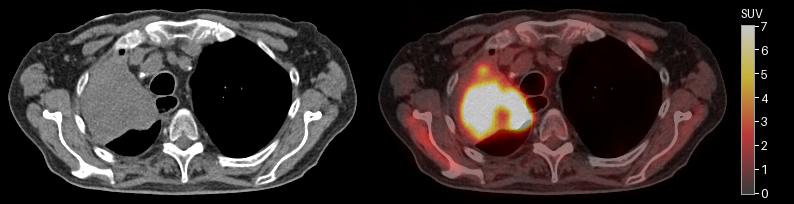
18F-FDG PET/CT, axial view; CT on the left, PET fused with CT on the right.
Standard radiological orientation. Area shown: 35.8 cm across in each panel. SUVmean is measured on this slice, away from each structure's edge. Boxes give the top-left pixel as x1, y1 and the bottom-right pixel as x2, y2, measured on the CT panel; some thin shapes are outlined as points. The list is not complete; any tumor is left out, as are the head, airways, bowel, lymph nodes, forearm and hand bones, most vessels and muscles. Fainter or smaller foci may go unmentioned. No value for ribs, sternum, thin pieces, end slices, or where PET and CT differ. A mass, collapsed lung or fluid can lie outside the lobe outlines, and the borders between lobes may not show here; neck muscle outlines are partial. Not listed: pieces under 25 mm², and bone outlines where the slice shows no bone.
The slice passes through the chest.
Lower lobe of the left lung at x1=214 y1=138 x2=264 y2=156. Upper lobe of the left lung x1=191 y1=38 x2=290 y2=143: mean SUV 0.2. Upper lobe of the right lung at x1=105 y1=135 x2=153 y2=154. Left paraspinal muscles, x1=189 y1=156 x2=216 y2=174, mean SUV 0.6. Right paraspinal muscles x1=148 y1=156 x2=178 y2=177: mean SUV 0.7. Left clavicle at x1=197 y1=32 x2=208 y2=38. Right clavicle: x1=150 y1=33 x2=160 y2=41. Left scapula: outline 306,111 319,112 320,117 308,123 304,143 279,164 272,180 261,182 259,178 268,174 281,158 302,141. Right scapula at outline 46,110 60,112 61,133 65,143 92,166 111,170 111,178 100,173 83,177 73,173 78,169 79,162 62,143 56,122 43,115. The sternum is at x1=152 y1=20 x2=206 y2=38. Vertebra, x1=169 y1=110 x2=198 y2=140 and outline 168,143 180,150 187,150 196,143 201,144 201,151 192,155 185,167 185,182 182,182 182,169 176,158 163,151 163,147, mean SUV 0.9. Right ribs at x1=116 y1=33 x2=139 y2=49 and x1=77 y1=73 x2=87 y2=94 and x1=75 y1=116 x2=84 y2=132 and x1=95 y1=149 x2=113 y2=162. The left ribs are at x1=217 y1=30 x2=235 y2=40 and x1=259 y1=41 x2=275 y2=58 and x1=289 y1=69 x2=298 y2=85 and x1=288 y1=99 x2=298 y2=117 and outline 273,143 276,143 272,151 255,165 225,165 219,161 218,157 248,158 267,149.
An area of increased uptake lies in the chest, right of the midline, next to the upper lobe of the right lung, covering x1=89 y1=63 x2=164 y2=140; peak above the display maximum of SUV 7.